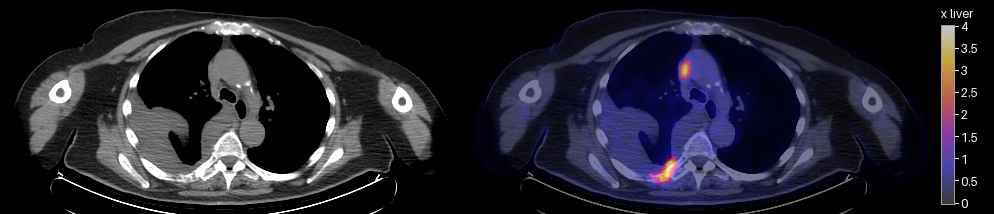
[18F]FDG PET/CT, transverse slice; left: CT; right: fused PET/CT.
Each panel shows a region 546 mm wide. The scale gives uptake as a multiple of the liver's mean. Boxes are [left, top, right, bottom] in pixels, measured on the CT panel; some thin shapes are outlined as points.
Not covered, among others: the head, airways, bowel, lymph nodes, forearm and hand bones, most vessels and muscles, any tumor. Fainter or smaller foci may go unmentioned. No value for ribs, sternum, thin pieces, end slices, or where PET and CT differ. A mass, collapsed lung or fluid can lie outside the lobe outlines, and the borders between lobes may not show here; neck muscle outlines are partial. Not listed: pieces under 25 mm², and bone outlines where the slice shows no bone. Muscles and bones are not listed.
Thoracic level.
Anatomy and uptake:
Lower lobe of the left lung: [247, 140, 308, 173]; about 0.2 x liver
Upper lobe of the left lung: [232, 35, 328, 156]; about 0.2 x liver
Upper lobe of the right lung: [138, 33, 219, 101] and [181, 101, 196, 117] and [199, 101, 217, 113]; about 0.3 x liver
Aorta: [215, 49, 248, 84] and [240, 119, 264, 147]; about 0.7 x liver
A focus of increased uptake lies at the edge of a right rib, at [179, 156, 207, 184]; peak above the display maximum of 4 x liver. Focal uptake in the chest, right of the midline, next to the aorta and the upper lobe of the right lung, at [209, 62, 219, 79]: up to 3.7 x liver.